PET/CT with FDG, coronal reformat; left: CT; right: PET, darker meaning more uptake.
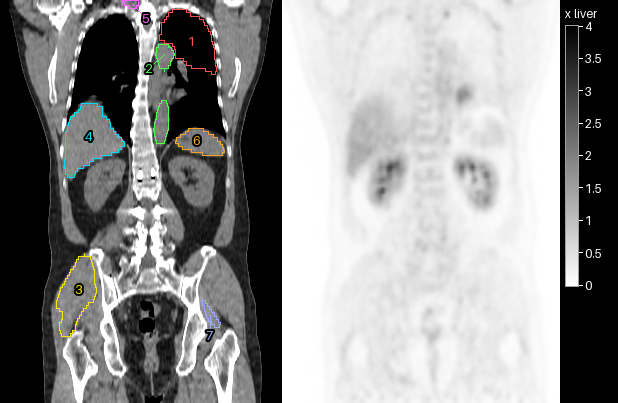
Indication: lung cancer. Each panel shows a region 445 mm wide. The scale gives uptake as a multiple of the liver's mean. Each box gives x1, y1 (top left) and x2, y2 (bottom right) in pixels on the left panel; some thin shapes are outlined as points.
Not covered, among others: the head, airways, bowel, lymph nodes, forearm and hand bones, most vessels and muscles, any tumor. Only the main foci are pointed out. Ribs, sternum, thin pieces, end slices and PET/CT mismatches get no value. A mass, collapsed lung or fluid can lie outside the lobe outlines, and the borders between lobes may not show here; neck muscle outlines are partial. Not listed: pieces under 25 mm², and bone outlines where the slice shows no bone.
The plane lies in the back part of the trunk.
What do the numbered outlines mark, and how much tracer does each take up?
1: upper lobe of the left lung, about 0.2 x liver
2: aorta, about 0.7 x liver
3: right gluteus medius, about 0.3 x liver
4: liver, mean uptake on this slice 1.1 times the whole liver's mean
5: right paraspinal muscles
6: spleen, about 0.4 x liver
7: left gluteus minimus
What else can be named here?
Left kidney: x1=169 y1=156 x2=213 y2=205; about 1.3 x liver
Right kidney: x1=84 y1=159 x2=124 y2=208; about 1.5 x liver
Lower lobe of the left lung: x1=168 y1=59 x2=224 y2=143 and x1=169 y1=69 x2=170 y2=74; about 0.3 x liver
Lower lobe of the right lung: x1=68 y1=50 x2=137 y2=143; about 0.4 x liver
Upper lobe of the right lung: x1=78 y1=16 x2=136 y2=61; about 0.3 x liver
Pulmonary artery: x1=180 y1=62 x2=185 y2=74
Left paraspinal muscles: x1=153 y1=0 x2=160 y2=5
Right gluteus maximus: x1=54 y1=309 x2=61 y2=324
Left gluteus medius: x1=204 y1=256 x2=242 y2=327; about 0.2 x liver
Left psoas muscle: x1=161 y1=191 x2=182 y2=240; about 0.3 x liver
Left iliacus muscle: x1=185 y1=259 x2=198 y2=274
Right psoas muscle: x1=117 y1=187 x2=132 y2=227; about 0.4 x liver
Right iliacus muscle: x1=105 y1=259 x2=110 y2=271
Left iliac bone, acetabulum and ischium: outline 202,247 212,247 215,250 215,255 207,262 197,284 199,311 206,322 206,330 197,344 193,368 180,377 176,369 183,352 183,334 189,315 188,306 183,302 180,294 182,293 183,278 192,278 196,272 200,271 204,261 201,252; about 0.4 x liver
Right iliac bone and ischium: outline 89,250 101,250 102,271 113,281 117,302 110,309 110,318 119,347 119,358 125,369 121,377 118,374 111,374 106,365 104,341 100,333 100,322 104,318 102,287 96,262 89,255; about 0.4 x liver
Sacrum: x1=114 y1=259 x2=182 y2=302; about 0.5 x liver
Right clavicle: x1=84 y1=0 x2=91 y2=2
Left femur: x1=205 y1=331 x2=238 y2=402; about 0.2 x liver
Right femur: x1=63 y1=331 x2=97 y2=402; about 0.2 x liver
Left humerus: x1=222 y1=0 x2=244 y2=5
Right humerus: x1=37 y1=0 x2=64 y2=15; about 0.2 x liver
Left scapula: x1=229 y1=59 x2=240 y2=96
Right scapula: x1=49 y1=0 x2=83 y2=33 and x1=48 y1=50 x2=56 y2=102; about 0.4 x liver
Vertebrae (parts of 18 levels): x1=142 y1=0 x2=148 y2=2 and x1=139 y1=3 x2=155 y2=15 and x1=125 y1=6 x2=144 y2=21 and x1=150 y1=6 x2=165 y2=18 and x1=137 y1=22 x2=156 y2=40 and x1=139 y1=41 x2=155 y2=52 and x1=139 y1=53 x2=152 y2=65 and x1=139 y1=66 x2=149 y2=77 and x1=136 y1=78 x2=147 y2=90 and x1=133 y1=91 x2=146 y2=105 and x1=133 y1=106 x2=149 y2=121 and x1=131 y1=122 x2=151 y2=136 and x1=132 y1=137 x2=155 y2=152 and x1=132 y1=153 x2=157 y2=165 and x1=133 y1=166 x2=160 y2=190 and x1=135 y1=184 x2=160 y2=199 and x1=133 y1=206 x2=143 y2=218 and x1=154 y1=206 x2=160 y2=218 and x1=150 y1=219 x2=166 y2=246 and outline 137,222 140,222 142,234 146,228 146,236 142,249 139,243 138,233 124,233 124,228 134,228 and x1=150 y1=237 x2=174 y2=255 and x1=128 y1=241 x2=146 y2=255; about 0.6 x liver
Right ribs: x1=104 y1=9 x2=121 y2=11 and x1=86 y1=19 x2=92 y2=27 and x1=131 y1=22 x2=136 y2=27 and x1=79 y1=31 x2=83 y2=40 and x1=75 y1=47 x2=80 y2=55 and x1=72 y1=62 x2=76 y2=71 and x1=70 y1=78 x2=73 y2=90 and x1=67 y1=97 x2=70 y2=108 and x1=62 y1=119 x2=65 y2=130 and x1=60 y1=147 x2=62 y2=155 and x1=63 y1=178 x2=65 y2=186
Left ribs: x1=166 y1=3 x2=197 y2=11 and x1=207 y1=19 x2=212 y2=24 and x1=157 y1=22 x2=159 y2=27 and x1=212 y1=31 x2=216 y2=36 and x1=215 y1=44 x2=218 y2=52 and x1=216 y1=59 x2=220 y2=68 and x1=216 y1=78 x2=220 y2=86 and x1=218 y1=97 x2=221 y2=105 and x1=223 y1=119 x2=227 y2=130 and x1=227 y1=147 x2=230 y2=155 and x1=227 y1=178 x2=229 y2=183
On PET there is increased uptake at x1=178 y1=166 x2=181 y2=171, x1=188 y1=166 x2=192 y2=168 and x1=203 y1=172 x2=204 y2=177, in or next to the left kidney (highest among them: up to 2.5 x liver). Increased uptake in or close to the right kidney lies at x1=96 y1=187 x2=102 y2=196, x1=98 y1=178 x2=102 y2=180 and x1=104 y1=162 x2=116 y2=177; brightest of these: up to 3.0 x liver.